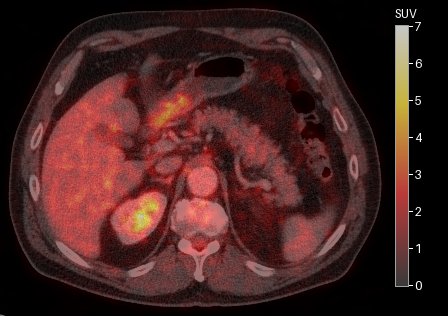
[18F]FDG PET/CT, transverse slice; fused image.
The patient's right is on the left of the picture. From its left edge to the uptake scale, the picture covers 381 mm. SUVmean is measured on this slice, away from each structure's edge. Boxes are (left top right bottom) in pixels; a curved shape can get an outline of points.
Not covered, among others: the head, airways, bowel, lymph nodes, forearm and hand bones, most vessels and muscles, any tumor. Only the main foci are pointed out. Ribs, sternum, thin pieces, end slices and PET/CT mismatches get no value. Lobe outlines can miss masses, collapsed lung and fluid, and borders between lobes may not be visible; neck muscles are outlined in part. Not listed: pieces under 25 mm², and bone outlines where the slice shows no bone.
The slice passes through the abdomen.
Outlined structures:
Right adrenal gland: (151 176 173 184)
Gallbladder: (94 125 129 146)
Right kidney: (113 193 165 243); SUVmean 3.4
Liver: (42 73 153 258) and (139 54 165 116); SUVmean 2.1
Pancreas: outline 206,107 236,111 237,116 245,117 248,125 256,125 259,134 269,137 276,155 284,157 292,167 290,173 296,177 299,201 295,204 277,201 279,191 273,177 263,172 262,164 257,166 246,161 239,147 234,146 224,132 215,127 194,127 196,111; SUVmean 1.3
Spleen: (282 203 336 261); SUVmean 1.4
Stomach: (163 53 256 115); SUVmean 0.8; in or next to it: peak SUV 4.1 in this picture
Aorta: (186 167 216 195); SUVmean 2.2
Inferior vena cava: (156 156 181 172); SUVmean 1.4
Portal and splenic vein: (151 140 173 153) and (260 179 272 190)
Left deep back muscles: (205 254 265 292); SUVmean 0.8
Right deep back muscles: (133 254 193 290); SUVmean 0.9
Vertebrae (parts of two levels): (179 199 227 222) and (179 240 187 246) and (210 242 218 247) and outline 179,247 190,247 199,253 208,247 218,248 202,260 202,279 197,279 194,275 197,269 196,259 190,253 180,250
Right ribs: (31 125 41 149) and (29 176 38 201) and (57 242 90 267) and (130 262 154 275)
Left ribs: (334 110 346 130) and (350 156 356 178) and (317 225 344 256) and (246 260 272 275)
On PET there is increased uptake at (134 201 156 230), in or next to the right kidney (peak SUV 6.6 in this picture).